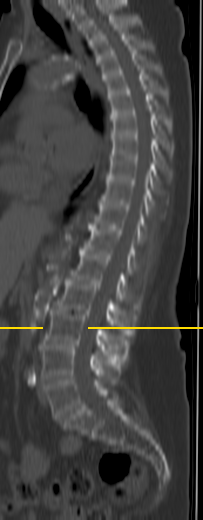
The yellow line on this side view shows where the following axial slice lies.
The line runs through the body of L3.
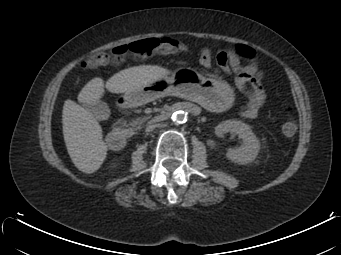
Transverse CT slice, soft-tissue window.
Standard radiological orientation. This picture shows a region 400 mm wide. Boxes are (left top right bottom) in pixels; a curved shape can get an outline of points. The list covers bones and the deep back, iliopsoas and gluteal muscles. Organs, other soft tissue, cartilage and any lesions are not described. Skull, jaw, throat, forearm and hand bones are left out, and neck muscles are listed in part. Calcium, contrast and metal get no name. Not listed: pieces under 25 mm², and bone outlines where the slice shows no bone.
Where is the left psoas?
At (191 139 206 168).
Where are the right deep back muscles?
At (117 183 163 208).
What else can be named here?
Right psoas: (132 146 144 171)
Left deep back muscles: (178 178 221 206)
L3 vertebra: outline 171,130 181,134 185,140 185,159 188,166 205,177 191,173 185,184 180,172 173,173 182,163 174,157 165,158 161,162 167,172 161,171 154,184 149,170 137,175 154,165 159,139 163,133
Part of L2: (168 187 176 202) and (158 174 165 185) and (174 174 182 184)